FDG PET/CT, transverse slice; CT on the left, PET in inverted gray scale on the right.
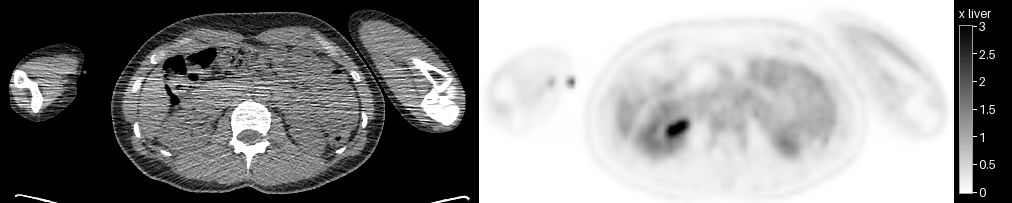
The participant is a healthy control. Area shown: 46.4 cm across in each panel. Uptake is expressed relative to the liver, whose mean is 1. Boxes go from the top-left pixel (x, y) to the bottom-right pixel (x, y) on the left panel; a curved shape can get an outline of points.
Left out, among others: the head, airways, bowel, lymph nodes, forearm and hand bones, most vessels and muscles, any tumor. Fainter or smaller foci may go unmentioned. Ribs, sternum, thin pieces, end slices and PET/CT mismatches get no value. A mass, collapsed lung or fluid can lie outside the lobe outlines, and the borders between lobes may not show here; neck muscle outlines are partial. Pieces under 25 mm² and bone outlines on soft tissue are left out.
Abdomen.
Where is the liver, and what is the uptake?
At (139, 66) to (170, 140); here 0.8 times the whole liver's mean.
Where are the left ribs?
At (352, 72) to (358, 80) and (362, 113) to (366, 126).
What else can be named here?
Right psoas: (215, 116) to (229, 140)
Vertebra: (230, 102) to (270, 164); mean uptake 0.8 times the liver's
Right ribs: (133, 81) to (140, 91) and (134, 124) to (140, 137)
Aorta: (256, 92) to (265, 99)
Left kidney: (291, 124) to (325, 152); mean uptake 1.2 times the liver's
Left humerus: (423, 86) to (454, 121)
Right deep back muscles: (179, 153) to (244, 181); mean uptake 0.2 times the liver's
Right humerus: (14, 70) to (42, 112); mean uptake 0.2 times the liver's
Left psoas: (271, 116) to (284, 140)
Right kidney: (159, 110) to (210, 149); mean uptake 1.6 times the liver's
Left deep back muscles: (253, 152) to (320, 183); mean uptake 0.2 times the liver's
Increased uptake in or close to the right kidney lies at (187, 120) to (208, 138); peak above 3 times the liver's mean, the top of the scale.